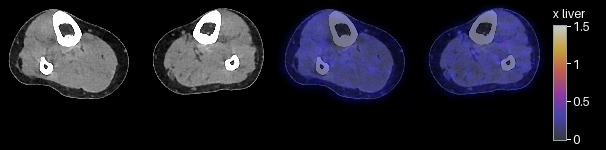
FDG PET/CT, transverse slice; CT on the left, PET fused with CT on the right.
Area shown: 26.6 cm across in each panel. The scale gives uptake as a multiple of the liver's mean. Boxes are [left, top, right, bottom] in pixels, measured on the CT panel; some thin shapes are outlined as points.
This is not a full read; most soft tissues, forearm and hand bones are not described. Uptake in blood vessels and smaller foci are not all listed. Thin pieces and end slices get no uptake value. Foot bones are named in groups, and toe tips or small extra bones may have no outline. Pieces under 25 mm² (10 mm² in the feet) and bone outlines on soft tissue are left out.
Lower legs.
Anatomy and uptake:
Left fibula: [225, 55, 238, 69]
Right fibula: [40, 56, 52, 74]
Left tibia: [193, 10, 221, 45]; mean uptake 0.1 times the liver's
Right tibia: [52, 10, 82, 46]; mean uptake 0.1 times the liver's